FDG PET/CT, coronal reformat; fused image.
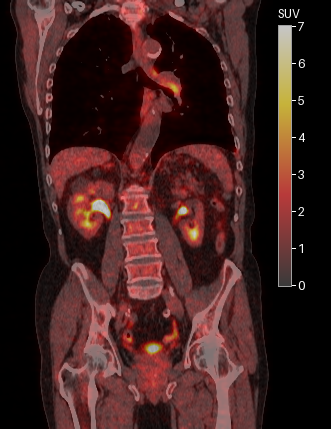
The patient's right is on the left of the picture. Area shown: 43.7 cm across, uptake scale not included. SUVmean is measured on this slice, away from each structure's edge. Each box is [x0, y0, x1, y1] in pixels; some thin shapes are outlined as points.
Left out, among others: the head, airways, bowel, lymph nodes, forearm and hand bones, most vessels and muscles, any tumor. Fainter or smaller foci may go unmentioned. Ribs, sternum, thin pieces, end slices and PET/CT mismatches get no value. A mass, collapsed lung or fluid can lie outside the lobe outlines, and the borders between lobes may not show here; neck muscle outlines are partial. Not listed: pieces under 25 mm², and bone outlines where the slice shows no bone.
The plane lies in the back part of the trunk.
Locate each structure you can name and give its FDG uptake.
Left adrenal at [164, 165, 168, 171]. Left kidney [178, 199, 203, 246] and [171, 180, 187, 198]: mean SUV 2.8, above the liver. Right kidney [67, 178, 114, 237]: mean SUV 2.0, similar to the liver. The liver is at [51, 146, 109, 196], mean SUV 1.8. Lower lobe of the left lung, [151, 82, 235, 166], mean SUV 0.3, well below the liver. Lower lobe of the right lung [49, 73, 142, 160]: mean SUV 0.3, well below the liver. The upper lobe of the left lung is at [147, 15, 223, 87], mean SUV 0.3, well below the liver. Upper lobe of the right lung, [53, 15, 130, 91], mean SUV 0.3, well below the liver. Pancreas [185, 178, 201, 192]: mean SUV 1.3, below the liver. Spleen, outline 187,144 210,144 217,148 226,157 226,162 231,172 232,188 228,190 224,188 217,174 195,156 182,151 177,153 177,148, mean SUV 1.6, similar to the liver. Aorta [129, 109, 160, 168] and [142, 39, 160, 55]: mean SUV 1.1, below the liver. The left iliac vein is at [162, 288, 182, 319], mean SUV 1.3, below the liver. The portal or splenic vein is at [185, 172, 191, 177]. Pulmonary artery: [158, 75, 181, 93]. The left gluteus medius is at [231, 281, 252, 353], mean SUV 1.0. Right gluteus medius [51, 272, 81, 370]: mean SUV 0.9. Left gluteus minimus, [219, 300, 238, 355], mean SUV 0.9. The right gluteus minimus is at outline 86,307 89,311 90,321 85,344 81,353 72,361 67,362 78,338 82,323 82,313, mean SUV 1.1. Left iliopsoas muscle, outline 159,214 165,219 177,240 192,290 212,281 215,275 221,274 222,282 218,291 195,314 191,314 183,294 167,271 164,255 159,246 159,232 155,222, mean SUV 0.8. Right iliopsoas muscle [85, 214, 122, 301]: mean SUV 0.8. Left iliac bone and acetabulum outline 225,259 230,260 240,274 229,288 219,309 217,331 223,340 219,344 204,344 198,349 192,349 189,354 190,364 185,368 185,354 192,331 192,318 213,299 222,286: mean SUV 1.3. Left ischiopubic ramus: [166, 382, 176, 398]. Right iliac bone and acetabulum, outline 74,262 83,264 87,274 87,287 95,301 107,303 109,307 110,317 106,331 116,354 120,369 119,376 118,374 105,374 106,362 104,358 95,353 87,353 84,349 92,321 92,309 82,289 78,275 71,269, mean SUV 1.2. The right ischiopubic ramus is at [129, 384, 138, 400]. Sacrum, [128, 283, 160, 299], mean SUV 1.5. Left clavicle: [175, 0, 183, 6]. The right clavicle is at [72, 2, 83, 10]. Left femur, [194, 341, 241, 428], mean SUV 0.7. Right femur, [58, 350, 106, 428], mean SUV 0.9. Left humerus at [214, 0, 224, 3]. Right humerus [27, 0, 53, 18]: mean SUV 0.5. The right scapula is at outline 53,7 53,20 44,37 37,69 36,93 41,109 41,113 38,113 35,91 38,28 35,19 39,15 47,15 and [64, 2, 71, 12], mean SUV 1.1. Vertebrae (parts of 8 levels) [128, 0, 140, 3] and [122, 4, 143, 18] and [125, 19, 139, 29] and [126, 184, 143, 190] and [121, 195, 149, 213] and [120, 217, 154, 237] and [123, 238, 160, 259] and [125, 260, 161, 282]: mean SUV 2.1. Right ribs at outline 106,4 108,6 116,6 117,8 107,8 106,10 102,10 101,12 98,12 95,16 91,16 90,18 91,13 95,9 99,9 100,7 105,6 and [68, 28, 77, 36] and [56, 47, 62, 55] and [49, 64, 55, 72] and [47, 79, 52, 87] and [46, 94, 52, 102] and [46, 109, 50, 119] and [46, 124, 50, 134] and [46, 144, 48, 156] and [46, 174, 50, 184] and [51, 202, 56, 211]. Left ribs: [169, 11, 182, 21] and [196, 28, 207, 36] and [213, 45, 218, 51] and [220, 62, 226, 70] and [224, 79, 229, 87] and [227, 96, 232, 106] and [227, 114, 233, 126] and [234, 137, 238, 147] and [237, 161, 241, 169] and [236, 185, 240, 194] and [234, 214, 237, 220].
On PET there is increased uptake at [177, 206, 186, 214] and [189, 229, 197, 239], in or next to the left kidney (highest among them: peak above the display maximum of SUV 7). Increased uptake in or close to the right kidney lies at [77, 197, 81, 199] and [77, 199, 110, 226]; brightest of these: peak above the display maximum of SUV 7.
A focus of increased uptake lies at the edge of the pulmonary artery, at [169, 84, 176, 91]; SUV up to 5.1 here. There is a focus of increased uptake in the chest, left of the midline, next to the upper lobe of the left lung (SUV up to 3.5 here), at [150, 67, 156, 76]. Focal uptake in the chest, left of the midline, at [147, 94, 150, 98]: SUV up to 2.8 here.
There is also increased uptake at [173, 333, 175, 336] (SUV up to 4.2 here), outside the named organs. Uptake is also increased at [145, 343, 160, 353] (peak above the display maximum of SUV 7).